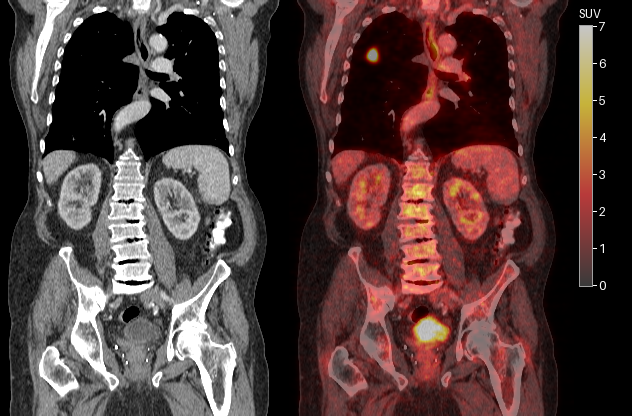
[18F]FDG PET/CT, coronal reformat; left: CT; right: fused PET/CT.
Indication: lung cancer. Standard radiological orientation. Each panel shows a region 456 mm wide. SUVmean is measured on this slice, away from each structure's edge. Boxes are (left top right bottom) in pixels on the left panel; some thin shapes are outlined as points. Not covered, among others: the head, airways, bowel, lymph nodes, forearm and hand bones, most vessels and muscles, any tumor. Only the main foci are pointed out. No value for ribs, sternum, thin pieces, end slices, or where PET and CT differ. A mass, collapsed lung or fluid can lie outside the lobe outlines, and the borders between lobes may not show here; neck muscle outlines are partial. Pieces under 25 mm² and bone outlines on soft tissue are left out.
The plane lies in the middle of the trunk.
Urinary bladder, (135 320 160 342), peak above SUV 7, the top of the scale. The left kidney is at (153 178 199 239), SUVmean 2.7. The right kidney is at (58 165 100 229), SUVmean 2.4. The liver is at (42 150 75 185), SUVmean 2.0. The left lower lobe is at (135 86 228 160), SUVmean 0.6. Right lower lobe, (45 64 137 162), SUVmean 0.5. The left upper lobe is at (157 13 219 91), SUVmean 0.5. Right upper lobe, (61 11 132 74), SUVmean 0.5. Spleen (162 146 229 203): SUVmean 2.1. The aorta is at (114 101 149 132) and (150 36 166 50), SUVmean 2.1. Left iliac artery: (161 290 168 301). The left iliac vein is at (142 289 164 308), SUVmean 1.9. The pulmonary artery is at (153 58 172 72), SUVmean 2.1. Left gluteus medius, (222 277 245 333), SUVmean 0.9. The right gluteus medius is at (33 255 69 351), SUVmean 0.8. The left gluteus minimus is at (207 292 222 336), SUVmean 0.7. Right gluteus minimus at outline 72,302 75,304 75,316 69,336 65,342 52,346 52,343 56,342 70,321 70,305. The left iliopsoas is at outline 148,202 170,247 176,283 180,283 183,279 193,281 209,266 213,266 210,280 206,283 206,286 200,289 196,295 192,295 181,303 174,303 171,290 162,282 155,269 150,246 150,232 146,226 145,206, SUVmean 1.1. The right psoas is at (94 201 110 265), SUVmean 1.0. Right iliopsoas (72 262 97 286): SUVmean 1.0. The left ilium and acetabulum are at outline 219,259 224,260 224,263 229,268 229,273 213,290 203,311 203,323 206,324 206,327 203,331 193,331 192,329 175,338 172,346 177,350 178,357 175,353 169,361 167,359 167,345 173,307 186,302 192,296 196,296 200,290 207,286, SUVmean 1.4. Left inferior pubic (ischiopubic) ramus and ischium: (152 371 161 387). The right ilium, acetabulum and ischium are at outline 60,247 69,247 69,263 75,278 84,287 89,289 93,287 94,289 95,303 98,307 94,319 95,327 100,337 100,346 102,347 102,363 106,372 111,373 117,379 114,389 111,389 103,373 100,370 96,370 84,359 70,340 71,330 78,312 78,292 70,280 64,260 58,254, SUVmean 1.4. Sacrum (113 281 147 293) and (96 287 104 306): SUVmean 2.6. Left femur (176 328 235 415): SUVmean 1.1. The right femur is at (39 347 77 396), SUVmean 0.7. Left humerus (220 0 243 6): SUVmean 0.7. The right humerus is at (44 0 64 1). Right scapula, outline 65,0 68,0 66,5 52,21 50,35 42,54 36,81 37,98 35,102 31,98 35,72 35,51 38,37 45,25 46,2 64,2, SUVmean 1.1. The vertebrae (parts of 8 levels) are at (133 0 149 8) and (120 150 137 158) and (115 163 142 179) and (112 184 144 200) and (108 202 142 218) and (109 221 144 241) and (112 240 149 261) and (112 262 150 280), SUVmean 3.3 away from the focus. The right ribs are at (93 7 104 12) and (73 19 81 25) and (64 34 69 42) and (57 47 62 57) and (54 62 59 70) and (52 75 57 85) and (49 94 53 104) and (47 114 51 125) and (40 141 43 153) and (37 172 41 181) and (47 201 51 205). Left ribs: (184 9 197 14) and (204 17 214 25) and (215 32 222 38) and (219 47 224 53) and (219 60 224 70) and (220 79 224 89) and (220 97 224 110) and (223 120 227 130) and (229 146 233 155) and (233 176 236 185).
On PET there is increased uptake at (124 317 158 342), in or next to the urinary bladder (peak above SUV 7, the top of the scale). On PET there is increased uptake at (161 182 170 196), (171 217 181 222) and (184 195 188 198), in or next to the left kidney (highest among them: peak SUV 4.9 in this picture). On PET there is increased uptake at (72 182 74 186) and (88 176 89 179), in or next to the right kidney (brightest of these: peak SUV 4.6 in this picture).
Focal uptake in the right lung field, in or next to the right upper lobe, at (78 49 88 61): peak above SUV 7, the top of the scale. There is a focus of increased uptake in the spine (peak SUV 5.6 in this picture), at (123 186 135 196). A focus of increased uptake lies in the chest, left of the midline, at (137 88 142 96); peak SUV 4.1 in this picture.